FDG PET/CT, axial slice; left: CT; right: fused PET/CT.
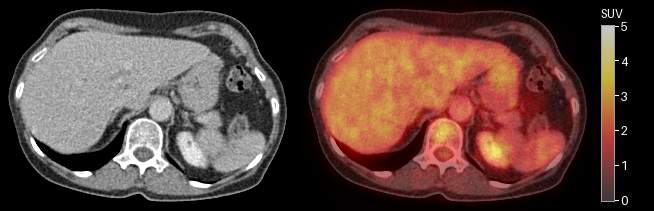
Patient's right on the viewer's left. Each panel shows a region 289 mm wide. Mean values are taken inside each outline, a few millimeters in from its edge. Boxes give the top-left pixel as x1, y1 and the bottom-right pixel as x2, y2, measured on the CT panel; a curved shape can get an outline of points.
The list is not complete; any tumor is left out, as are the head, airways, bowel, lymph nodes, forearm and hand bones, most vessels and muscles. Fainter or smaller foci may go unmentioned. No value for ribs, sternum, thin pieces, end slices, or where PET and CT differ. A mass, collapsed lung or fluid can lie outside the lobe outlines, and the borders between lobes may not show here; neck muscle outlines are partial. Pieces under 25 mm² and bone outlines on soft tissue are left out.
Level of the lung bases and upper abdomen.
The left adrenal gland is at x1=183 y1=112 x2=189 y2=125. The right adrenal gland is at x1=109 y1=109 x2=120 y2=122. Left kidney, x1=177 y1=131 x2=206 y2=167, SUVmean 2.9, above the liver. The liver is at x1=21 y1=31 x2=220 y2=153, SUVmean 2.5. The right lower lobe is at outline 123,132 119,150 102,165 89,170 73,170 44,151 55,157 94,154 105,149. Pancreas: x1=201 y1=111 x2=220 y2=128. Spleen, x1=198 y1=128 x2=265 y2=171, SUVmean 1.9, below the liver. Stomach, x1=180 y1=60 x2=220 y2=111, SUVmean 2.2, similar to the liver. The aorta is at x1=149 y1=98 x2=172 y2=120, SUVmean 2.0, below the liver. The inferior vena cava is at x1=115 y1=97 x2=132 y2=107. The portal and splenic vein is at x1=113 y1=77 x2=123 y2=83 and x1=197 y1=115 x2=206 y2=122. The left deep back muscles are at x1=144 y1=171 x2=191 y2=193, SUVmean 0.8. The right deep back muscles are at x1=92 y1=166 x2=136 y2=187, SUVmean 0.9. The vertebra is at x1=117 y1=118 x2=166 y2=174, SUVmean 2.5. The right ribs are at x1=32 y1=48 x2=46 y2=60 and x1=16 y1=83 x2=23 y2=96 and x1=30 y1=137 x2=42 y2=154 and x1=112 y1=154 x2=128 y2=168 and x1=73 y1=171 x2=89 y2=176. Left ribs at x1=255 y1=68 x2=263 y2=79 and x1=272 y1=98 x2=277 y2=111 and x1=247 y1=154 x2=262 y2=168 and x1=156 y1=160 x2=167 y2=173 and x1=190 y1=181 x2=211 y2=187.